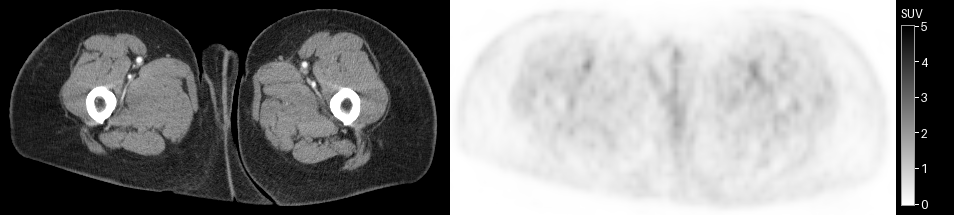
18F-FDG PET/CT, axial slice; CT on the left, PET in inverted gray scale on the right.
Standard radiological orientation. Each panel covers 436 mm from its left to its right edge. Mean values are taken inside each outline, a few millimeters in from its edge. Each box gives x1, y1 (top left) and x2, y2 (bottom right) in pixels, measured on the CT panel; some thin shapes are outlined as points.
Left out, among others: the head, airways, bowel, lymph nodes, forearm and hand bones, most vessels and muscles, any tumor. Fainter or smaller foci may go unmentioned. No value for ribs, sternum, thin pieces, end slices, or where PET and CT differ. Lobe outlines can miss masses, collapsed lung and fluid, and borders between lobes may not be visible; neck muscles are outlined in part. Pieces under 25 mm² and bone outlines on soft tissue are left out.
Level of the upper thighs, below the pelvic bones.
[{"structure": "left femur", "location": "x1=330 y1=88 x2=360 y2=124", "uptake": "mean SUV 0.8"}, {"structure": "right femur", "location": "x1=86 y1=86 x2=116 y2=122", "uptake": "mean SUV 0.7"}]